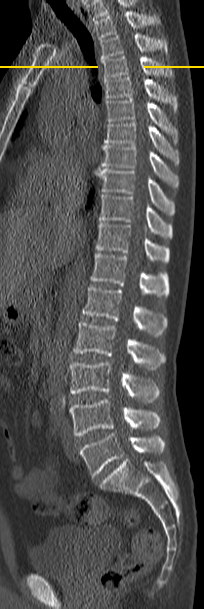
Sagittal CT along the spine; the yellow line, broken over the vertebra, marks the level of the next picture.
Level: T4.
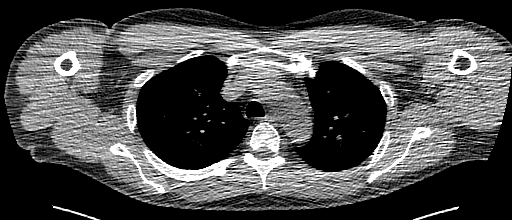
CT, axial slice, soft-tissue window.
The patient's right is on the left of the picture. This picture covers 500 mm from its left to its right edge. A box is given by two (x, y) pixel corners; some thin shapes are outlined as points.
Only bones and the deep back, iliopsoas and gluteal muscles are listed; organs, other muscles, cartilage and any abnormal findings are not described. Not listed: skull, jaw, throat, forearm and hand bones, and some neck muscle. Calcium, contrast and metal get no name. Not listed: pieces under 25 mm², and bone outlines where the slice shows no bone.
Labeled structures:
T4 vertebra: (249, 123)-(279, 151) and outline (244, 156) (260, 161) (268, 161) (275, 156) (280, 156) (283, 162) (267, 173) (263, 181) (265, 188) (263, 188) (260, 173) (244, 160)
Left 2nd rib: (343, 58)-(364, 72)
Left 3rd rib: (380, 86)-(393, 105)
Left 4th rib: (368, 132)-(388, 166)
Left 5th rib: (308, 171)-(318, 175)
Right 2nd rib: (178, 50)-(203, 62)
Right 3rd rib: (135, 70)-(153, 86)
Right 4th rib: (127, 106)-(136, 129)
Right 5th rib: outline (144, 150) (153, 153) (167, 166) (189, 172) (234, 159) (224, 173) (193, 180) (178, 179) (161, 172)
Sternum: (235, 47)-(294, 71)
Left humerus: (448, 49)-(476, 74)
Right humerus: (54, 51)-(80, 75)
Left scapula: outline (418, 127) (427, 127) (430, 133) (426, 137) (413, 141) (400, 161) (369, 181) (373, 173) (388, 167) (403, 154)
Right scapula: outline (117, 143) (122, 144) (128, 150) (148, 180) (162, 186) (162, 191) (143, 180) (138, 168) (130, 158) (111, 151) (111, 147)
Left deep back muscles: (269, 167)-(302, 191)
Right deep back muscles: (224, 166)-(259, 189)